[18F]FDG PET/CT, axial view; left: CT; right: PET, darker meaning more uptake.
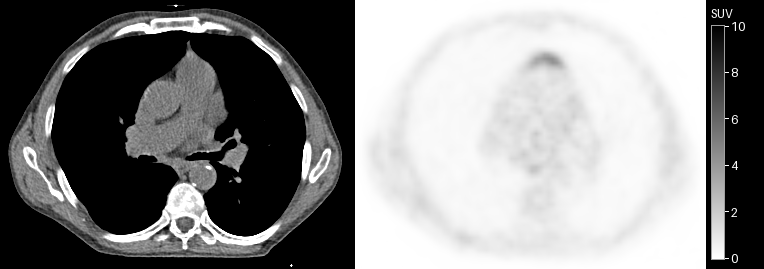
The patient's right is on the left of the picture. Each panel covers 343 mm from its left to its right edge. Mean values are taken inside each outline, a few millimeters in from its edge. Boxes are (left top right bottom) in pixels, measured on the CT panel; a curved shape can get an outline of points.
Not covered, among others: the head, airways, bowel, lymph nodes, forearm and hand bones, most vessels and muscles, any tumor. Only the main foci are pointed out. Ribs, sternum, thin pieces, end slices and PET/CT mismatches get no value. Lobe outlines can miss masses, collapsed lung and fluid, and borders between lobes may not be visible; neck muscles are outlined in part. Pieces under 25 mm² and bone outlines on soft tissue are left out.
The slice passes through the chest.
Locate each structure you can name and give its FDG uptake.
[{"structure": "left lower lobe", "location": "(204 158 300 234)", "uptake": "SUVmean 0.3"}, {"structure": "right lower lobe", "location": "(72 160 176 233)", "uptake": "SUVmean 0.3"}, {"structure": "right middle lobe", "location": "(83 129 88 136)"}, {"structure": "left upper lobe", "location": "(190 34 305 167)", "uptake": "SUVmean 0.3"}, {"structure": "right upper lobe", "location": "(52 31 188 187)", "uptake": "SUVmean 0.3"}, {"structure": "aorta", "location": "(144 82 177 117) and (189 163 216 190)", "uptake": "SUVmean 1.0"}, {"structure": "pulmonary artery", "location": "outline 189,51 199,55 214,72 213,90 205,110 193,121 182,123 179,139 168,150 156,154 132,153 130,140 157,126 183,122 183,91 177,68 and (229 148 246 168)", "uptake": "SUVmean 1.3"}, {"structure": "left deep back muscles", "location": "(190 239 219 251)"}, {"structure": "right deep back muscles", "location": "(147 237 180 250)", "uptake": "SUVmean 1.0"}, {"structure": "left scapula", "location": "(309 150 330 181)"}, {"structure": "right scapula", "location": "outline 25,147 29,147 35,152 38,168 51,185 62,194 61,199 50,191 41,174 27,162 24,156"}, {"structure": "sternum", "location": "(150 16 198 32)"}, {"structure": "vertebrae (parts of two levels)", "location": "(166 183 202 218) and (189 219 200 233) and (170 222 179 231) and (174 232 193 242) and (203 232 214 242) and (155 235 165 239)"}, {"structure": "right ribs", "location": "(63 49 85 73) and (46 106 54 136) and (58 171 77 207) and outline 164,210 169,217 168,223 145,239 120,242 107,238 107,235 140,232 157,222"}, {"structure": "left ribs", "location": "(252 37 280 64) and (292 86 306 111) and (301 143 310 179) and outline 205,211 216,226 238,237 251,237 277,227 265,239 254,244 224,242 201,223"}]